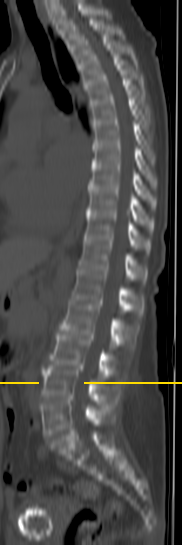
Sagittal CT along the spine; the yellow line, broken over the vertebra, marks the level of the next picture.
The line runs through the body of L4.
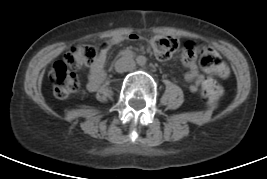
Axial CT, soft-tissue window.
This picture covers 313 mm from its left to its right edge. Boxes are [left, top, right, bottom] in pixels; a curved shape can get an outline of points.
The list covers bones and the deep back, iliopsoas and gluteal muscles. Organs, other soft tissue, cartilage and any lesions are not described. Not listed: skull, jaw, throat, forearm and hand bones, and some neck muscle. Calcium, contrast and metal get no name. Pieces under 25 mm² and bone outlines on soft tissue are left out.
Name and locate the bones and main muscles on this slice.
[{"structure": "part of L3", "location": "[140, 114, 147, 124] and [123, 113, 132, 122] and [130, 132, 136, 140]"}, {"structure": "L4 vertebra", "location": "[110, 71, 157, 122]"}, {"structure": "left deep back muscles", "location": "[141, 120, 185, 147]"}, {"structure": "right deep back muscles", "location": "[83, 117, 128, 144]"}, {"structure": "left psoas", "location": "[163, 82, 181, 108]"}, {"structure": "right psoas", "location": "[96, 77, 112, 100]"}]